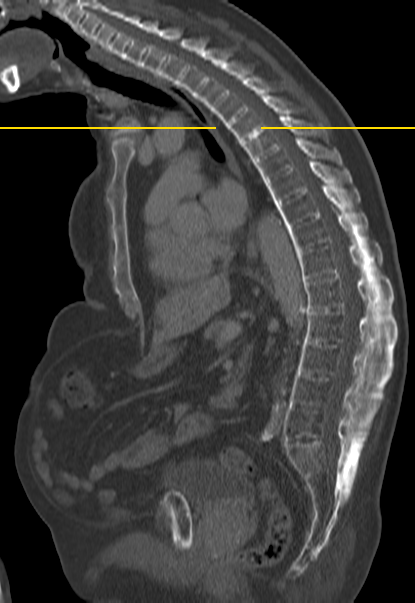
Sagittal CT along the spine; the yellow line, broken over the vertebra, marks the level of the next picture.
The line crosses the T6 vertebral body.
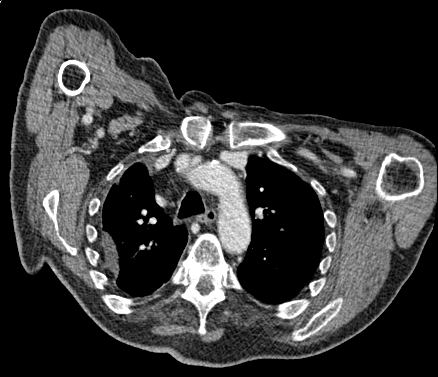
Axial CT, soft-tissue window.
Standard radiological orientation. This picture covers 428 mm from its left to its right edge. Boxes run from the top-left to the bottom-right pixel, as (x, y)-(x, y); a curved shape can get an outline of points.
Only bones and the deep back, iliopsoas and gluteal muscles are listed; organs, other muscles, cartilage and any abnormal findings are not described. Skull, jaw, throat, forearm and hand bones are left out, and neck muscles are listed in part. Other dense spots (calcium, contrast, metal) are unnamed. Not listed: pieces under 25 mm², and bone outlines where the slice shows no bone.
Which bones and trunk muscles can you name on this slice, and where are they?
Part of T5: (201, 234)-(213, 236). The T6 vertebra is at (184, 236)-(226, 273). The part of T7 is at outline (190, 270) (220, 274) (223, 299) (215, 302) (206, 313) (203, 333) (198, 330) (201, 319) (197, 305) (181, 296) (189, 287) (184, 280). Left clavicle: (230, 123)-(283, 146). Right clavicle at (181, 117)-(209, 146). The left humerus is at (376, 153)-(423, 200). Right humerus at (58, 60)-(89, 95). The left scapula is at outline (339, 298) (341, 301) (337, 311) (325, 324) (302, 339) (295, 337) (295, 332) (305, 327) (315, 314). Right scapula at outline (53, 190) (58, 192) (56, 209) (58, 235) (75, 249) (74, 253) (71, 253) (58, 239) (55, 225) (44, 208) (44, 199). Left paraspinal muscles at (209, 306)-(246, 333). Right paraspinal muscles: (160, 303)-(197, 329). Right ribs at (140, 137)-(160, 152) and (107, 165)-(122, 179) and (89, 199)-(99, 215) and (87, 225)-(96, 241) and (86, 248)-(97, 264) and (92, 271)-(106, 289) and (106, 296)-(131, 312). The left ribs are at (267, 151)-(296, 170) and (312, 180)-(325, 193) and (324, 211)-(334, 227) and (326, 234)-(334, 250) and (320, 257)-(330, 273) and (309, 279)-(323, 295) and (277, 300)-(306, 318).